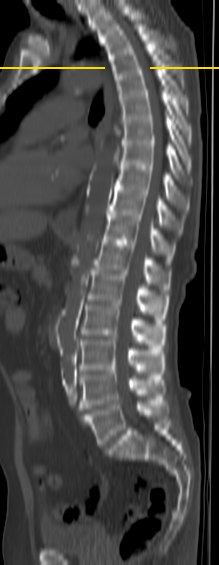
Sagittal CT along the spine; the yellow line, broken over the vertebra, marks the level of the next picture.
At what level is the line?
The slice is at T4.
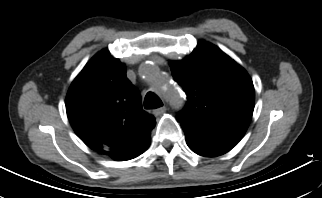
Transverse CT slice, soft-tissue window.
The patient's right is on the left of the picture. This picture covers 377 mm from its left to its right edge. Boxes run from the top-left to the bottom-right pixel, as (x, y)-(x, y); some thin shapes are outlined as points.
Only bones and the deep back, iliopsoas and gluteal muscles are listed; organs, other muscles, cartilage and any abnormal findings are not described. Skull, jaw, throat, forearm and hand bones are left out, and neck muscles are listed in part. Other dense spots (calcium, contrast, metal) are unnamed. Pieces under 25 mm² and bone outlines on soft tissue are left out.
The T4 vertebra is at (155, 115)-(181, 141) and (164, 155)-(172, 173). Part of T5 at outline (175, 144) (182, 152) (191, 157) (196, 164) (190, 164) (178, 154) (169, 156) (158, 154) (156, 151) (161, 146) (169, 154) and (142, 156)-(155, 166). The left 2nd rib is at (220, 45)-(241, 63). Left 3rd rib at (253, 76)-(260, 92). The left 4th rib is at (253, 102)-(260, 120). The left 5th rib is at (221, 134)-(249, 159) and (178, 138)-(200, 161). Right 2nd rib: (70, 57)-(86, 80). The right 3rd rib is at (59, 102)-(66, 123). The right 4th rib is at (71, 134)-(88, 152). Right 5th rib: outline (153, 141) (155, 145) (152, 153) (139, 165) (117, 167) (104, 164) (104, 162) (109, 161) (120, 163) (135, 159) (146, 152) (152, 146). Sternum at (129, 33)-(179, 54). The left scapula is at outline (273, 110) (279, 110) (282, 114) (271, 123) (265, 141) (243, 161) (238, 170) (233, 170) (264, 140) (268, 130) (270, 113). Right scapula: outline (45, 125) (50, 125) (53, 128) (55, 142) (67, 158) (90, 171) (104, 171) (107, 174) (103, 177) (91, 177) (80, 166) (66, 159) (55, 146) (51, 135) (40, 129) (40, 126). The left deep back muscles are at (174, 158)-(191, 172). Right deep back muscles: (144, 159)-(166, 173).